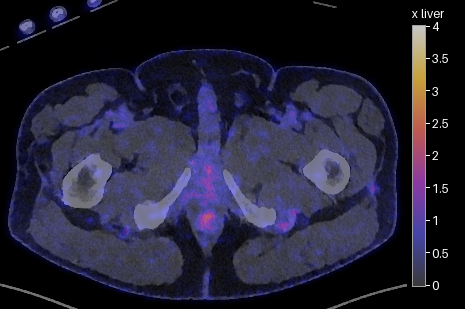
[18F]FDG PET/CT, axial slice; fused image.
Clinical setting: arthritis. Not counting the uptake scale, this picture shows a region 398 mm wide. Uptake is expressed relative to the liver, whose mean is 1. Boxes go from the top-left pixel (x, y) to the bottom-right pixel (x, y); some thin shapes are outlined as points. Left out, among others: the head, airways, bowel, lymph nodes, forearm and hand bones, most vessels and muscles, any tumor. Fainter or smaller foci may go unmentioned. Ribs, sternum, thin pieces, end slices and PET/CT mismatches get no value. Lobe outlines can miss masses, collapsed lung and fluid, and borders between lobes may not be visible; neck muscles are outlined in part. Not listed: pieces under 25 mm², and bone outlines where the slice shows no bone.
Pelvis.
The left gluteus maximus is at (239, 204) to (374, 282), about 0.2 x liver. Right gluteus maximus (34, 204) to (180, 282): about 0.2 x liver. Left iliopsoas muscle at (307, 136) to (312, 148). Right iliopsoas muscle (93, 127) to (110, 152): about 0.1 x liver. The left ischiopubic ramus and ischium are at outline (225, 169) (252, 205) (276, 212) (273, 225) (257, 227) (246, 219) (223, 179), about 0.3 x liver. Right ischiopubic ramus and ischium outline (186, 168) (190, 169) (190, 176) (162, 222) (156, 227) (140, 230) (134, 220) (136, 206) (155, 205) (161, 201) (173, 190): about 0.3 x liver. The left femur is at (303, 148) to (350, 194), about 0.3 x liver. Right femur (62, 154) to (112, 208): about 0.2 x liver.